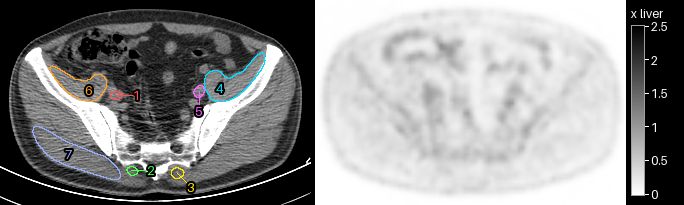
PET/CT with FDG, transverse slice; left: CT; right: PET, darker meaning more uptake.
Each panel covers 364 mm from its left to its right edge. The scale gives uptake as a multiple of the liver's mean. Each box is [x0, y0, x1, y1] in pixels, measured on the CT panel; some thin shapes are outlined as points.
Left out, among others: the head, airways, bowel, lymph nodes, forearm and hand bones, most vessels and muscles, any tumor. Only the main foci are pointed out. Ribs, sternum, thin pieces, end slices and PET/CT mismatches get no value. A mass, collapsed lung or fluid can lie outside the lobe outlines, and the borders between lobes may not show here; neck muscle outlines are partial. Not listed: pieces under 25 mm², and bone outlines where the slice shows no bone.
The slice passes through the pelvis.
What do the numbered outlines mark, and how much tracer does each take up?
1: right iliac vein
2: right deep back muscles
3: left deep back muscles
4: left iliopsoas, mean uptake 0.3 times the liver's
5: left iliac vein
6: right iliopsoas, mean uptake 0.3 times the liver's
7: right gluteus maximus, mean uptake 0.3 times the liver's
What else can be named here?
Left iliac artery: [199, 65, 207, 73]
Right iliac artery: [108, 86, 115, 92]
Left gluteus maximus: [196, 130, 277, 178]; mean uptake 0.3 times the liver's
Left gluteus medius: outline 284,72 291,77 293,85 283,116 271,124 240,136 226,138 226,132 241,116 275,91; mean uptake 0.2 times the liver's
Right gluteus medius: outline 22,79 47,103 83,126 88,138 76,140 54,128 35,124 23,106 19,89; mean uptake 0.3 times the liver's
Left gluteus minimus: outline 274,73 277,75 277,83 273,91 258,104 242,111 241,109 262,91
Right gluteus minimus: outline 28,69 71,112 42,97 32,85 28,77
Left ilium: outline 268,46 276,47 281,55 264,87 229,117 211,147 202,155 199,150 200,129 209,108 214,103 236,98 251,85 266,61; mean uptake 0.5 times the liver's
Right ilium: outline 36,48 40,49 46,68 61,88 82,101 99,106 99,113 109,131 109,153 100,148 80,116 45,87 25,59; mean uptake 0.6 times the liver's
Sacrum: outline 102,108 107,109 119,128 131,137 132,141 125,146 129,154 139,152 143,144 168,144 173,153 180,154 184,150 184,145 179,140 180,135 190,129 199,111 207,109 198,128 195,159 188,166 169,164 164,172 156,174 156,179 138,162 123,164 114,153 111,130; mean uptake 0.6 times the liver's